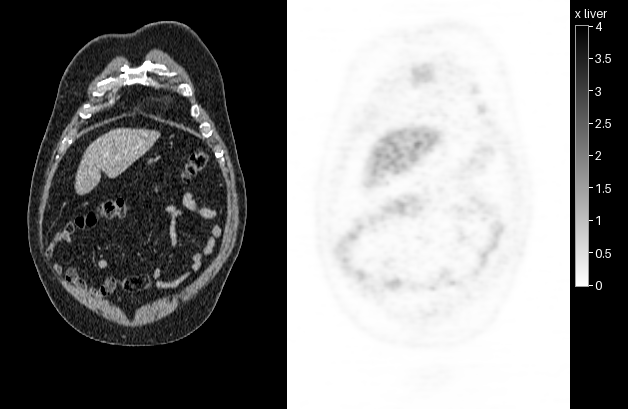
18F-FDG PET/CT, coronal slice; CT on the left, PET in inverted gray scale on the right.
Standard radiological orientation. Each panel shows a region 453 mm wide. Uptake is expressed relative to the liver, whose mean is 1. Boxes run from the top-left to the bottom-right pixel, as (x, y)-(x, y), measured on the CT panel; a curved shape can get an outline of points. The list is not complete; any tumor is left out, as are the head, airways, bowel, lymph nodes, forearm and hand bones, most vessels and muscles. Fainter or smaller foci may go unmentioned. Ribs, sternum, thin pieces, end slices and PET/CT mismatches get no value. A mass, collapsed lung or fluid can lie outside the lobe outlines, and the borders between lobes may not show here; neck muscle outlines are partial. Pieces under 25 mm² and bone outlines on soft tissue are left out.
The plane lies in the front part of the trunk.
Structures:
- Liver: (74, 128)-(159, 194); mean uptake on this slice 0.9 times the whole liver's mean
- Sternum: (126, 62)-(145, 83)
- Left ribs: (184, 84)-(191, 95) and (192, 105)-(198, 115)